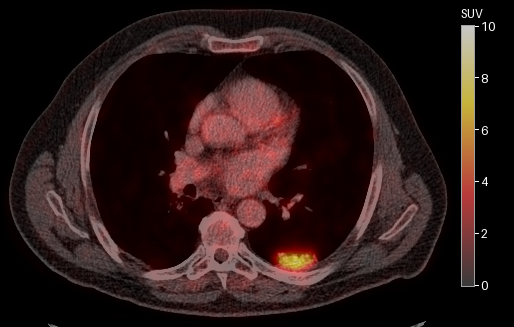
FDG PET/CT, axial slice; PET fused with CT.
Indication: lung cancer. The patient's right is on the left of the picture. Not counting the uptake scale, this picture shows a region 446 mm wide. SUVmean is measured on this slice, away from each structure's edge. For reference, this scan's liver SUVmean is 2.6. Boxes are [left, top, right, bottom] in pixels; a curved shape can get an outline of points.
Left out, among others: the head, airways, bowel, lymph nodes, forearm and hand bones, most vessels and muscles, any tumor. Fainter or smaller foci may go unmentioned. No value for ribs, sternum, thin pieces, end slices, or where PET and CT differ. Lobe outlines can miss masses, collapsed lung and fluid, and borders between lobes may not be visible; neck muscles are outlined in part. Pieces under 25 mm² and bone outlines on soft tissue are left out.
Thoracic level.
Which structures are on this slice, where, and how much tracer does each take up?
On this slice:
- Left lower lobe: [249, 187, 365, 263] and [281, 264, 310, 268]; SUVmean about 0.7, well below the liver
- Right lower lobe: [109, 189, 211, 268]; SUVmean about 0.6, well below the liver
- Right middle lobe: [94, 98, 188, 195]; SUVmean about 0.4, well below the liver
- Left upper lobe: [244, 52, 373, 192]; SUVmean about 0.5, well below the liver
- Right upper lobe: outline 172,53 206,58 239,55 240,58 194,104 190,114 184,111 183,103 176,97 164,97 145,114 121,118 100,133 93,160 103,180 120,189 146,195 122,222 107,229 98,208 91,174 92,138 98,115 112,87 129,67 146,56; SUVmean about 0.4, well below the liver
- Myocardium: [268, 109, 293, 132]; peak SUV 4.1 in this picture
- Left atrium: [223, 152, 267, 189]; SUVmean about 2.0, below the liver
- Right atrium: [188, 101, 208, 132]
- Right ventricle: [223, 76, 279, 125]; SUVmean about 1.7, below the liver
- Aorta: [201, 113, 243, 143] and [237, 199, 265, 228]; SUVmean about 2.0, below the liver
- Pulmonary artery: [172, 170, 200, 188] and [251, 124, 259, 128]
- Left deep back muscles: [229, 273, 273, 294]; SUVmean about 1.1
- Right deep back muscles: [172, 273, 217, 292]; SUVmean about 1.0
- Left scapula: outline 411,205 415,206 415,210 409,221 390,237 380,238 394,226
- Right scapula: outline 49,191 53,191 59,196 69,222 87,236 82,236 74,231 65,219 53,210 46,197; SUVmean about 0.7
- Sternum: [209, 37, 259, 52]
- Vertebrae (parts of two levels): [188, 213, 256, 279] and [218, 273, 225, 286]; SUVmean about 1.3
- Right ribs: [81, 106, 97, 186] and outline 92,221 100,224 105,230 116,246 117,257 122,262 115,260 104,248 98,239 and outline 200,245 204,249 203,255 185,273 170,279 147,277 146,273 182,263
- Left ribs: outline 343,64 350,67 367,87 373,99 376,118 369,114 365,99 and outline 378,167 380,183 376,203 364,231 357,239 360,231 357,228 358,219 365,205 372,176 and outline 241,243 257,258 284,272 308,273 328,267 330,271 316,282 284,282 253,267 239,253
Focal uptake in the chest, left of the midline, next to the left lower lobe and a left rib, at [275, 250, 315, 271]: peak SUV 7.8 in this picture.